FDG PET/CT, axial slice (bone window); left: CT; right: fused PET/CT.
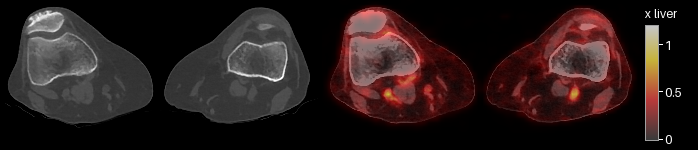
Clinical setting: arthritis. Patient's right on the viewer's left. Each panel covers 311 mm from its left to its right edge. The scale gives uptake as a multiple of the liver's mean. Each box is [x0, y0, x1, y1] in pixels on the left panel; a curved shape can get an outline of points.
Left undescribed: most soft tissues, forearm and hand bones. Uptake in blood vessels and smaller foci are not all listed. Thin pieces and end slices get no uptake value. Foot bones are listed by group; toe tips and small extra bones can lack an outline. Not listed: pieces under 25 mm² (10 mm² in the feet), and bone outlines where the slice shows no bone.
Knee region.
Left femur [226, 40, 288, 82]: mean uptake 0.1 times the liver's. Right femur [26, 31, 97, 85]: mean uptake 0.1 times the liver's. The left patella is at [258, 20, 275, 28]. The right patella is at [26, 11, 63, 33], mean uptake 0.1 times the liver's.